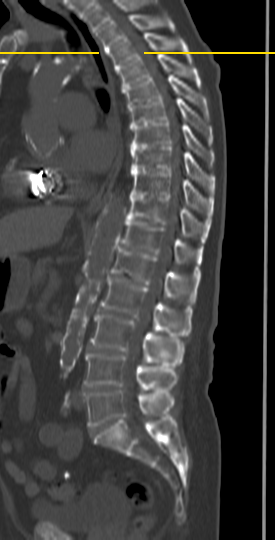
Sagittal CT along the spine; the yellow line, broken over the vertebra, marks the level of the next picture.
The line crosses the T4 vertebral body.
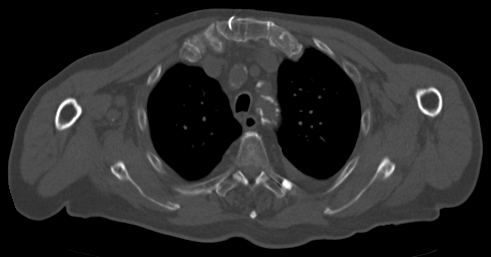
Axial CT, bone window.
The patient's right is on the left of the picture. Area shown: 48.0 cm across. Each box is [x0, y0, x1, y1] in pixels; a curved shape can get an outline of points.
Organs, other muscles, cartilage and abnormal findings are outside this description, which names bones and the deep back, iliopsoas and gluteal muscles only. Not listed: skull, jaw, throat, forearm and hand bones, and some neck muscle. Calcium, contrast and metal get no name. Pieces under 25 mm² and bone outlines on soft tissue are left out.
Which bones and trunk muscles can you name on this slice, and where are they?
[{"structure": "T4 vertebra", "location": "[237, 132, 268, 166] and [251, 211, 256, 217]"}, {"structure": "part of T5", "location": "[255, 172, 283, 197] and [217, 180, 236, 196] and [234, 170, 248, 183]"}, {"structure": "left 1st rib", "location": "[288, 43, 302, 56]"}, {"structure": "left 2nd rib", "location": "[314, 40, 333, 56]"}, {"structure": "left 3rd rib", "location": "[343, 63, 360, 82]"}, {"structure": "left 4th rib", "location": "[361, 110, 370, 136]"}, {"structure": "left 5th rib", "location": "[326, 158, 357, 193] and [270, 169, 291, 191] and [294, 186, 300, 193]"}, {"structure": "right 1st rib", "location": "[184, 44, 200, 62]"}, {"structure": "right 2nd rib", "location": "[147, 66, 160, 85]"}, {"structure": "right 3rd rib", "location": "[138, 109, 146, 131]"}, {"structure": "right 4th rib", "location": "[147, 152, 165, 173]"}, {"structure": "right 5th rib", "location": "outline 231,169 231,172 210,193 181,193 177,189 178,187 185,189 204,181 215,181"}, {"structure": "sternum", "location": "[216, 17, 271, 41]"}, {"structure": "right clavicle", "location": "[207, 34, 223, 50]"}, {"structure": "left humerus", "location": "[415, 86, 442, 117]"}, {"structure": "right humerus", "location": "[55, 97, 81, 130]"}, {"structure": "left scapula", "location": "outline 385,155 394,164 388,178 375,180 356,200 341,210 331,214 325,212 326,207 338,209 351,201 369,183"}, {"structure": "right scapula", "location": "outline 117,160 123,162 130,177 147,197 161,203 174,202 179,206 171,210 161,206 148,200 131,182 119,180 111,170 111,165"}, {"structure": "left deep back muscles", "location": "[257, 190, 282, 214]"}, {"structure": "right deep back muscles", "location": "[217, 189, 247, 213]"}]